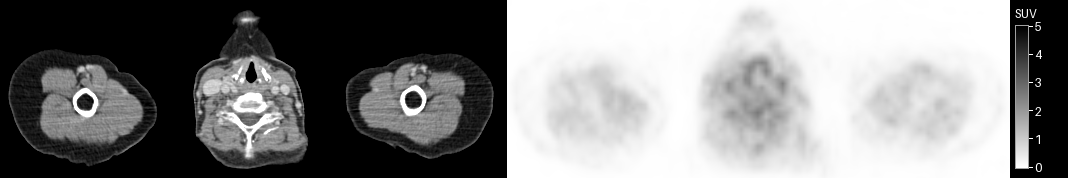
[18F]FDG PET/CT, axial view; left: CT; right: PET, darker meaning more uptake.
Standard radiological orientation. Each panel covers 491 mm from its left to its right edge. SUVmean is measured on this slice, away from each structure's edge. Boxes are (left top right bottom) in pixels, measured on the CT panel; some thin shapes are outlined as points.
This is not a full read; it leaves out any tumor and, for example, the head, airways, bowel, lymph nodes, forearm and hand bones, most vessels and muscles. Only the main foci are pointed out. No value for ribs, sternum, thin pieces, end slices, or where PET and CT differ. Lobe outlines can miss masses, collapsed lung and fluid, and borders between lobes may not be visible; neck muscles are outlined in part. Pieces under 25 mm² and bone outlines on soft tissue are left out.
Lower neck.
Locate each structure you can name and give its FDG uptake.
Left deep back muscles (part), (256 131 279 148), SUVmean about 1.3. The right deep back muscles (part) are at (217 126 239 145), SUVmean about 1.0. Left humerus (400 85 425 115): SUVmean about 0.6. Right humerus, (73 88 97 117), SUVmean about 0.6. Cervical vertebrae (parts of two levels) at (237 94 261 102) and (234 103 266 111) and outline 220,111 232,112 247,126 255,125 265,114 271,112 279,112 281,118 265,122 253,131 248,155 247,134 235,122 217,115.